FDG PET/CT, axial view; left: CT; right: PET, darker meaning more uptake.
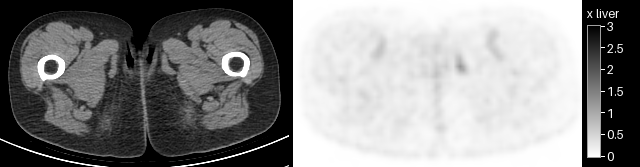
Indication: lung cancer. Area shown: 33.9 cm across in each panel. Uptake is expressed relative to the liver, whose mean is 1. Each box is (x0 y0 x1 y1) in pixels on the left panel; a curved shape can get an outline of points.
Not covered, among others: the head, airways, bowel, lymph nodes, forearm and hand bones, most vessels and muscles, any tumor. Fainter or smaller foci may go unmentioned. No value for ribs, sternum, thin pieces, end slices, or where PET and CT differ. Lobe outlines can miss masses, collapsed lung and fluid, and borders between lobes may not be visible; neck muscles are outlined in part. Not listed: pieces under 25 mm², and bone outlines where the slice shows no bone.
Level of the upper thighs, below the pelvic bones.
[{"structure": "left gluteus maximus", "location": "(206 86 245 128)", "uptake": "mean uptake 0.2 times the liver's"}, {"structure": "right gluteus maximus", "location": "(47 91 85 132)", "uptake": "mean uptake 0.3 times the liver's"}, {"structure": "left femur", "location": "(222 52 249 76)", "uptake": "mean uptake 0.2 times the liver's"}, {"structure": "right femur", "location": "(37 54 64 80)", "uptake": "mean uptake 0.2 times the liver's"}]